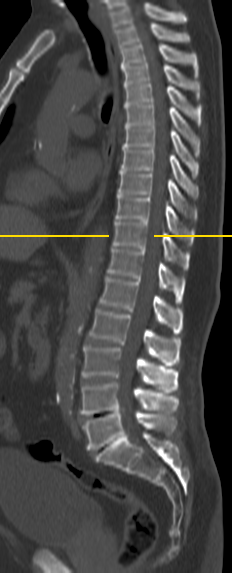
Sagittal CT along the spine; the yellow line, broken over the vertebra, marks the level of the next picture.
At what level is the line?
The line runs through the body of T11.
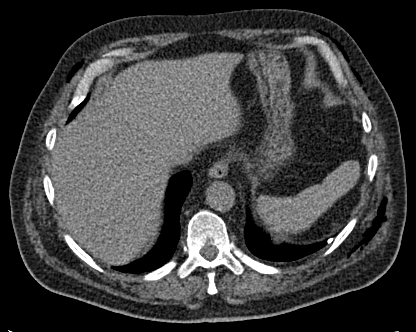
Axial CT, soft-tissue window.
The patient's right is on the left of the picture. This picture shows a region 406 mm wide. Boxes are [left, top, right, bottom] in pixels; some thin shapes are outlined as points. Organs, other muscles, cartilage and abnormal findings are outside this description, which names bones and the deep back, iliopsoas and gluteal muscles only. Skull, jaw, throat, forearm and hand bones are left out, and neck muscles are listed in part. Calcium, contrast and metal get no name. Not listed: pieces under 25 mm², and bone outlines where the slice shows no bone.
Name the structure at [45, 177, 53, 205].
Right 9th rib.
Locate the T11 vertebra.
At [179, 211, 242, 278].
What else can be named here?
Right 10th rib: [66, 235, 104, 271]
Part of T10: [208, 271, 216, 293]
Right 8th rib: [46, 129, 54, 148]
Right 11th rib: [144, 261, 175, 279]
Left 9th rib: [368, 155, 376, 181]
Right 7th rib: [69, 97, 84, 107]
Left 11th rib: outline 231,244 246,257 273,268 275,271 262,272 246,264 234,253
Left deep back muscles: [217, 272, 273, 298]
Left 8th rib: [363, 114, 370, 131]
Left 10th rib: [325, 220, 355, 255]
Right deep back muscles: [146, 272, 205, 299]